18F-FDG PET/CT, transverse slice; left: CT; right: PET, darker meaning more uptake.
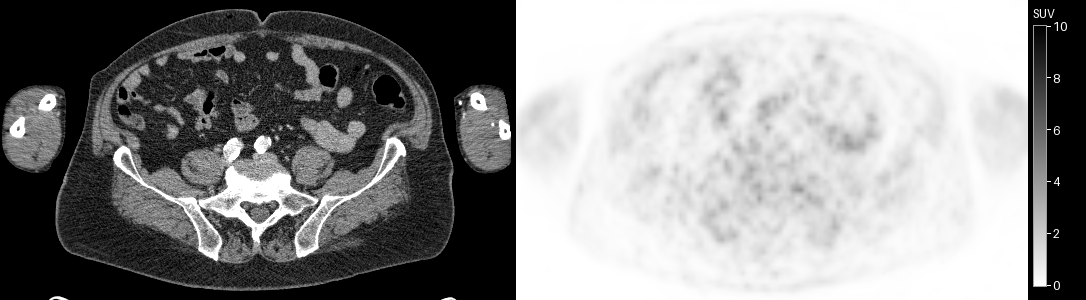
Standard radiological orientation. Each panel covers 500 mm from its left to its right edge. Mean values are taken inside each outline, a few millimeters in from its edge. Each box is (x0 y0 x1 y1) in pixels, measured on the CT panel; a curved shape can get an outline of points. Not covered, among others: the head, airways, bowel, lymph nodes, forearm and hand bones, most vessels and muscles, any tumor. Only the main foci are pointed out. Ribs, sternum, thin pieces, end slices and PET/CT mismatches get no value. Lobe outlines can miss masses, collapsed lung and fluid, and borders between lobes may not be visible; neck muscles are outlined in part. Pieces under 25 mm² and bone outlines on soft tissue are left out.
Pelvis.
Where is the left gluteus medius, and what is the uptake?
Outline 398,161 404,162 405,167 404,197 387,214 367,225 337,237 326,234 324,229 329,219 345,204 384,181; SUVmean 1.0.
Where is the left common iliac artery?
At (255 136 270 152).
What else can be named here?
Right ilium: outline 121,146 130,150 140,175 158,189 177,198 196,199 203,217 220,236 222,243 216,260 198,249 197,230 182,206 141,185 115,163 115,152; SUVmean 1.5
Left iliacus: outline 380,144 384,144 384,151 373,177 344,191 324,192 321,189 338,173 354,172 367,166; SUVmean 1.2
Left gluteus maximus: (332 238 359 249)
Right iliac artery: (224 138 242 158)
Left deep back muscles: (263 227 291 260); SUVmean 0.8
Left psoas: (292 147 331 183); SUVmean 1.1
Sacrum: outline 234,172 254,179 283,173 292,189 317,201 314,205 304,206 297,214 281,215 265,227 257,238 259,242 255,242 251,227 240,218 203,208 198,201 227,189 229,176; SUVmean 2.1
Right gluteus medius: (111 173 194 240); SUVmean 0.8
Left ilium: outline 392,136 399,139 405,154 400,155 370,188 335,206 320,226 317,248 298,257 295,233 318,208 323,196 348,195 364,187 380,168 386,141; SUVmean 1.5
Right common iliac vein: (223 158 231 165)
Right iliopsoas: (143 150 222 195); SUVmean 1.4
Left iliac vein: (254 153 277 163)
Right deep back muscles: (221 227 250 262); SUVmean 1.0